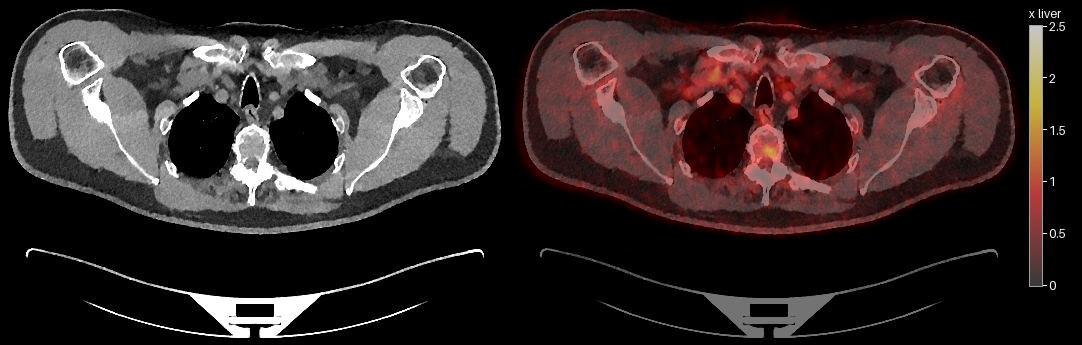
[18F]FDG PET/CT, axial view; left: CT; right: fused PET/CT.
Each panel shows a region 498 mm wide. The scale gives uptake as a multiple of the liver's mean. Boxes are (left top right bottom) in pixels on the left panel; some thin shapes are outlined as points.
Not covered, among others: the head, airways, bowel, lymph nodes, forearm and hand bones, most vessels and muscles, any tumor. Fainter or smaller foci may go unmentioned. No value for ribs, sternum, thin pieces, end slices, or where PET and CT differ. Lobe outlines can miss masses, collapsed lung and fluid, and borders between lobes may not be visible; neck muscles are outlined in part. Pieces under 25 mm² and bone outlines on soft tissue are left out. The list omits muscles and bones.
Thoracic level.
| Structure | Location | Uptake |
|---|---|---|
| left upper lobe | (269 93 339 178) | mean uptake 0.2 times the liver's |
| right upper lobe | (168 95 237 178) | mean uptake 0.2 times the liver's |
| left thyroid lobe | (258 64 271 75) | - |